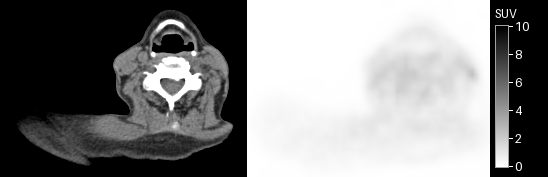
[18F]FDG PET/CT, axial view; CT on the left, PET in inverted gray scale on the right.
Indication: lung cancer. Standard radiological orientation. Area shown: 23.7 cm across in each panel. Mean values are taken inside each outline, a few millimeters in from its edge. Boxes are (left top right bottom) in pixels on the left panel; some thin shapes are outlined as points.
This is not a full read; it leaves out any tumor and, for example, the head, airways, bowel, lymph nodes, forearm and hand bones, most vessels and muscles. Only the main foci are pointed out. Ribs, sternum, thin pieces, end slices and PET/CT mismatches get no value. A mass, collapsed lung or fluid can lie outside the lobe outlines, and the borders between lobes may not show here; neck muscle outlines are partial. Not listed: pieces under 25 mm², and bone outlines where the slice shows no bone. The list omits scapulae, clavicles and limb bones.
The slice passes through the middle of the neck.
[{"structure": "right deep back muscles (part)", "location": "(143 111 159 125)"}, {"structure": "cervical vertebrae (parts of two levels)", "location": "(163 57 182 62) and outline 183,60 187,62 191,76 199,74 201,85 186,90 169,108 164,96 153,88 143,87 148,76 145,73 156,73 156,65 160,63 166,69 179,69"}]